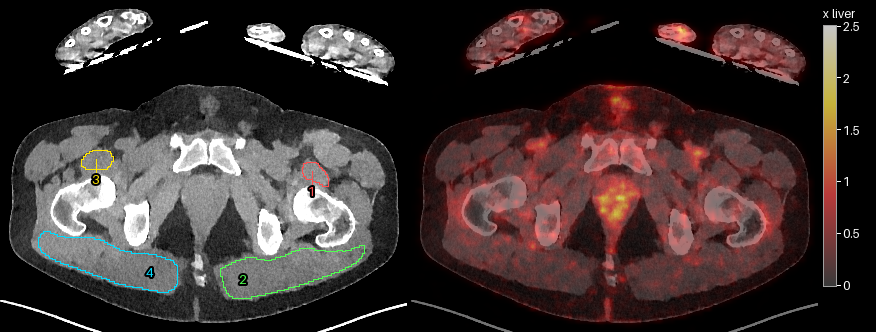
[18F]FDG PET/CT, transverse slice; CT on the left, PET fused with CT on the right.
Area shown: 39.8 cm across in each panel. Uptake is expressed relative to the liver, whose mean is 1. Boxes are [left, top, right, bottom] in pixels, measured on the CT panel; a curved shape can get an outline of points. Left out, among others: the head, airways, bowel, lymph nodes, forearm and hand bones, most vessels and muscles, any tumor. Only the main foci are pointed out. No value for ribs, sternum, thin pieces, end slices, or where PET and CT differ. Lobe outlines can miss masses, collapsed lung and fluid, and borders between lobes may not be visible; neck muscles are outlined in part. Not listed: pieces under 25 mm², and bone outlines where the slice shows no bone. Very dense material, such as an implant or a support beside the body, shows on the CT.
Pelvis.
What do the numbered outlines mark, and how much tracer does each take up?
1: left iliopsoas, mean uptake 0.3 times the liver's
2: left gluteus maximus, mean uptake 0.2 times the liver's
3: right iliopsoas, mean uptake 0.3 times the liver's
4: right gluteus maximus, mean uptake 0.3 times the liver's
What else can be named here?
Left femoral artery: [289, 150, 296, 156]
Left ischium: [258, 209, 281, 255]; mean uptake 0.4 times the liver's
Left pubic bone: [209, 136, 240, 175]; mean uptake 0.6 times the liver's
Left superior pubic ramus: [236, 139, 243, 148]
Right ischium: [124, 202, 148, 246]; mean uptake 0.4 times the liver's
Right pubic bone: [170, 135, 206, 172]; mean uptake 0.6 times the liver's
Coccyx or lowest sacrum: [193, 262, 202, 280]
Left femur: [293, 185, 355, 246]; mean uptake 0.2 times the liver's
Right femur: [50, 175, 114, 235]; mean uptake 0.2 times the liver's